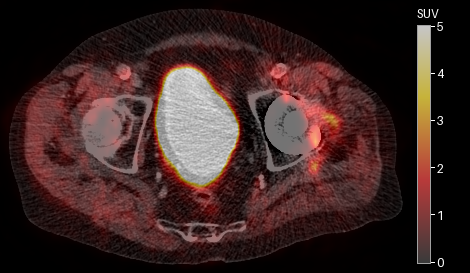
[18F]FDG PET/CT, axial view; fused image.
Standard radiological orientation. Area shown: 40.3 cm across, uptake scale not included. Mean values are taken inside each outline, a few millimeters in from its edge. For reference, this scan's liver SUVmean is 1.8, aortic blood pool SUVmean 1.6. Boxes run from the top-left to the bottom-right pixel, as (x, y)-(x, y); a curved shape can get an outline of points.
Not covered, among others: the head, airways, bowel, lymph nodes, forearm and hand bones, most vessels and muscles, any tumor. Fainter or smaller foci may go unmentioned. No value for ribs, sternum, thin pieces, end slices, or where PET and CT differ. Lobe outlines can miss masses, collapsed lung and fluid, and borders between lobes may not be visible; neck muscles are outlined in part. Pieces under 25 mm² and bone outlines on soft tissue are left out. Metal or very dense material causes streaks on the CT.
The slice passes through the pelvis.
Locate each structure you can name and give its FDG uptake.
On this slice:
- Urinary bladder: (165, 66)-(236, 151); peak above SUV 5, the top of the scale
- Left external iliac or femoral artery: (271, 64)-(288, 77)
- Right external iliac or femoral artery: (117, 66)-(130, 78)
- Left external iliac or femoral vein: (261, 73)-(271, 85)
- Right external iliac or femoral vein: (129, 73)-(142, 88)
- Left gluteus maximus: outline (366, 173) (376, 175) (376, 189) (365, 202) (301, 215) (273, 231) (258, 232) (255, 229) (264, 215) (297, 193) (350, 181); SUVmean 0.6
- Right gluteus maximus: (44, 176)-(162, 245); SUVmean 0.7
- Left gluteus medius: (328, 138)-(368, 175) and (306, 172)-(320, 180); SUVmean 0.7
- Right gluteus medius: (24, 102)-(66, 175); SUVmean 0.8
- Left gluteus minimus: (337, 110)-(345, 132) and (308, 159)-(320, 168)
- Right gluteus minimus: outline (60, 102) (63, 102) (63, 120) (69, 132) (80, 148) (96, 159) (96, 165) (77, 160) (58, 145) (55, 113); SUVmean 0.7
- Left iliopsoas: (286, 67)-(320, 89); SUVmean 1.0
- Right iliopsoas: (83, 67)-(120, 94); SUVmean 0.7
- Left hip bone: (247, 89)-(320, 171); SUVmean 0.2
- Right ilium and acetabulum: (87, 93)-(151, 172); SUVmean 0.4
- Sacrum: (157, 219)-(245, 242); SUVmean 0.4
- Left femur: (279, 108)-(310, 137); SUVmean 0.0
- Right femur: (79, 106)-(122, 145); SUVmean 0.4
Increased uptake in or close to the urinary bladder lies at (156, 68)-(237, 184); peak above SUV 5, the top of the scale.